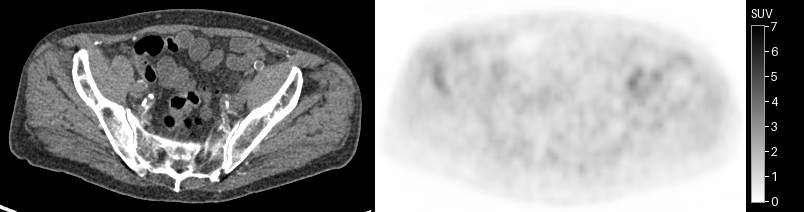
[18F]FDG PET/CT, axial slice; CT on the left, PET in inverted gray scale on the right.
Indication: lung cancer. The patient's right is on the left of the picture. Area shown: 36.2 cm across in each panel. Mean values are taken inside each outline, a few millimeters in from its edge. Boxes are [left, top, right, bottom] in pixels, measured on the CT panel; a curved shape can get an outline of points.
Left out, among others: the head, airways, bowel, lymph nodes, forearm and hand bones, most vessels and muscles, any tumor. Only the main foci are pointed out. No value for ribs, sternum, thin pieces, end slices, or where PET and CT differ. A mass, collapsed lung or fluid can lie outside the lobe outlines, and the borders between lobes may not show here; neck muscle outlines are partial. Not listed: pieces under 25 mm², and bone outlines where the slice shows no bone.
The slice passes through the pelvis.
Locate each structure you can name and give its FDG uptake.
On this slice:
- Left iliac artery: [240, 60, 263, 81]
- Right iliac artery: [133, 71, 139, 77] and [136, 79, 143, 86]
- Left iliac vein: [230, 81, 248, 109]
- Right iliac vein: [130, 84, 141, 96]
- Left deep back muscles: [186, 179, 205, 190]
- Right deep back muscles: [149, 173, 172, 187]; SUVmean 0.6
- Left gluteus maximus: outline 310,145 326,145 325,152 300,166 262,175 231,189 222,187 233,174 249,170 270,157; SUVmean 0.8
- Right gluteus maximus: outline 39,130 61,131 89,142 125,165 134,180 119,180 97,167 47,149 36,135; SUVmean 0.8
- Left gluteus medius: [262, 74, 349, 150]; SUVmean 1.3
- Right gluteus medius: [29, 57, 104, 141]; SUVmean 1.1
- Left gluteus minimus: outline 315,71 325,77 317,101 288,124 278,126 279,120 303,98 307,80; SUVmean 1.4
- Right gluteus minimus: outline 56,53 68,56 72,84 91,108 92,115 76,107 56,81 53,75; SUVmean 2.3
- Left iliopsoas: [247, 53, 311, 106]; SUVmean 2.1
- Right iliopsoas: [76, 37, 134, 101]; SUVmean 1.6
- Left ilium: outline 295,67 302,74 302,86 294,107 272,125 237,166 227,172 230,139 242,120 271,99; SUVmean 1.4
- Right ilium: outline 81,50 88,56 89,72 100,92 125,111 132,131 137,169 132,169 122,160 95,111 76,89 73,57; SUVmean 1.4
- Sacrum: outline 129,114 153,136 181,144 200,145 192,159 196,167 206,164 212,156 213,145 219,140 225,144 227,139 222,139 235,128 226,145 225,167 218,170 215,180 210,180 209,176 186,176 176,189 175,178 165,172 152,172 138,160; SUVmean 1.4